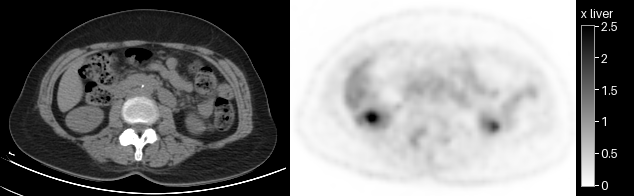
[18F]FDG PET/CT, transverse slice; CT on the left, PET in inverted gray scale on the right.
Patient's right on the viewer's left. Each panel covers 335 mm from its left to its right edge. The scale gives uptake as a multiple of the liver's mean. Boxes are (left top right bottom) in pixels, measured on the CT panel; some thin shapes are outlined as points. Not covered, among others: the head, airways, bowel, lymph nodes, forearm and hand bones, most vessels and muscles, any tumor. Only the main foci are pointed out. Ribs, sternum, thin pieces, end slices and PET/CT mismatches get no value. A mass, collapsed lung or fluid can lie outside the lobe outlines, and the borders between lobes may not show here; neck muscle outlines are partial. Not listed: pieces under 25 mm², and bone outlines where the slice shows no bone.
The slice passes through the abdomen.
[{"structure": "left kidney", "location": "(187 121 200 132)"}, {"structure": "right kidney", "location": "(66 107 102 131)", "uptake": "mean uptake 1.5 times the liver's"}, {"structure": "liver", "location": "(57 58 83 111)", "uptake": "here 0.9 times the whole liver's mean"}, {"structure": "aorta", "location": "(139 85 152 95)"}, {"structure": "inferior vena cava", "location": "(126 89 138 95)"}, {"structure": "left deep back muscles", "location": "(145 136 188 166)", "uptake": "mean uptake 0.3 times the liver's"}, {"structure": "right deep back muscles", "location": "(86 137 132 163)", "uptake": "mean uptake 0.4 times the liver's"}, {"structure": "left psoas", "location": "(161 106 173 129)"}, {"structure": "right psoas", "location": "(109 101 120 127)"}, {"structure": "vertebrae (parts of two levels)", "location": "(123 98 145 111) and (119 129 131 144) and (146 129 158 140) and (125 132 152 159)"}]
On PET there is increased uptake at (76 113 86 121), in or next to the right kidney (peak above 2.5 times the liver's mean, the top of the scale).